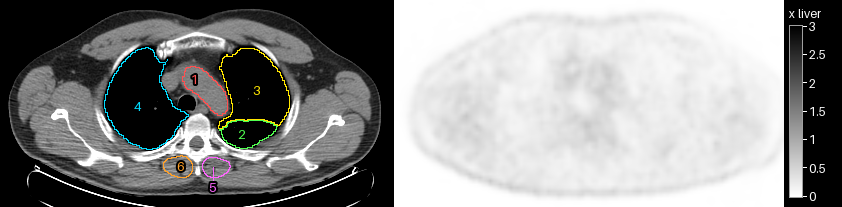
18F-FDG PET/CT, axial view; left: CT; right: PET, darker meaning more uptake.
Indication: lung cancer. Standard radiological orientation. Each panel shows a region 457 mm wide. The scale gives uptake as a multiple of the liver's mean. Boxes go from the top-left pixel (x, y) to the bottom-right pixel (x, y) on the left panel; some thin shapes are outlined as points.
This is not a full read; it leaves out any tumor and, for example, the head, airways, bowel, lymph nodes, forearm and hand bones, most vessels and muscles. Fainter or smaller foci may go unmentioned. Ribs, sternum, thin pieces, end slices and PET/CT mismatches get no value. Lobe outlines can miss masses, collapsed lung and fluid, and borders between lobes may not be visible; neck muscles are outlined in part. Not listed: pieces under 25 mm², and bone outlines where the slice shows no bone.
Thoracic level.
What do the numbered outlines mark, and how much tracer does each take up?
1: aorta, about 0.5 x liver
2: lower lobe of the left lung, about 0.2 x liver
3: upper lobe of the left lung, about 0.2 x liver
4: upper lobe of the right lung, about 0.2 x liver
5: left paraspinal muscles, about 0.2 x liver
6: right paraspinal muscles, about 0.2 x liver
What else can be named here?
Left scapula: outline (333, 114) (341, 116) (343, 123) (331, 125) (305, 154) (311, 154) (307, 156) (310, 158) (308, 160) (317, 167) (308, 169) (295, 157) (275, 159) (268, 164) (271, 157) (287, 156) (305, 147) (324, 131)
Right scapula: outline (57, 108) (66, 110) (71, 128) (86, 143) (97, 150) (121, 157) (122, 164) (103, 157) (87, 165) (80, 164) (78, 162) (88, 156) (89, 150) (70, 130) (64, 118) (52, 118)
Sternum: (171, 32) to (223, 50)
Vertebrae (parts of two levels): (191, 115) to (204, 118) and (171, 118) to (223, 160) and (195, 167) to (199, 174)
Right ribs: (112, 46) to (135, 71) and (97, 112) to (113, 140) and outline (180, 130) (182, 138) (168, 152) (148, 160) (137, 160) (134, 157) (161, 148) (171, 141)
Left ribs: (257, 45) to (277, 64) and (284, 100) to (298, 134) and (211, 131) to (229, 150) and (233, 148) to (265, 160)